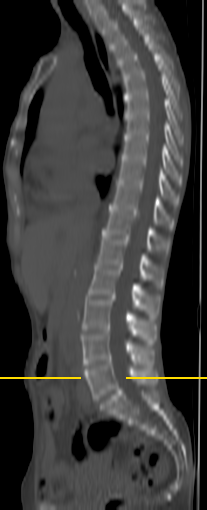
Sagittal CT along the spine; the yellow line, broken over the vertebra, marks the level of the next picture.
The line crosses the L5 vertebral body.
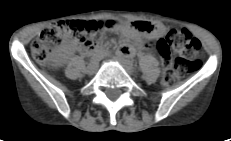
Transverse CT slice, soft-tissue window.
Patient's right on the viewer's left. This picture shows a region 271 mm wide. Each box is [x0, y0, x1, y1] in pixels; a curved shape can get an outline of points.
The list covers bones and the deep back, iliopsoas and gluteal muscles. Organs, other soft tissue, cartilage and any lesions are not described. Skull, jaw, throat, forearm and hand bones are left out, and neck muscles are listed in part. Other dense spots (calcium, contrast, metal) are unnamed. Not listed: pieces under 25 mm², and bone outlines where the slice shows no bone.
Anatomy:
L5 vertebra: outline 110,62 118,64 143,92 135,94 126,85 97,87 112,103 124,95 130,101 129,105 122,106 114,114 114,124 110,121 108,109 96,102 97,95 94,92 81,92 100,68
Left ilium: outline 211,56 216,57 214,70 186,91 166,116 156,120 163,95 191,79
Right ilium: outline 15,40 22,45 33,67 62,92 69,109 67,117 58,110 44,87 13,56 11,47
Left deep back muscles: [118, 108, 151, 130]
Right deep back muscles: [71, 103, 107, 130]
Left gluteus medius: outline 203,80 206,80 207,83 199,95 179,110 174,111 178,101
Right gluteus medius: outline 22,68 29,72 46,91 53,103 52,107 30,85 23,75
Left psoas: [138, 55, 158, 81]
Right psoas: [64, 56, 85, 78]
Right iliacus: [43, 73, 59, 85]